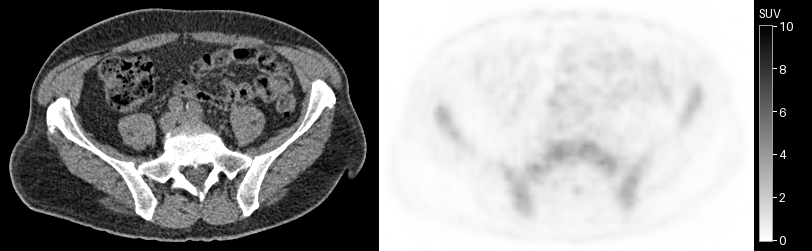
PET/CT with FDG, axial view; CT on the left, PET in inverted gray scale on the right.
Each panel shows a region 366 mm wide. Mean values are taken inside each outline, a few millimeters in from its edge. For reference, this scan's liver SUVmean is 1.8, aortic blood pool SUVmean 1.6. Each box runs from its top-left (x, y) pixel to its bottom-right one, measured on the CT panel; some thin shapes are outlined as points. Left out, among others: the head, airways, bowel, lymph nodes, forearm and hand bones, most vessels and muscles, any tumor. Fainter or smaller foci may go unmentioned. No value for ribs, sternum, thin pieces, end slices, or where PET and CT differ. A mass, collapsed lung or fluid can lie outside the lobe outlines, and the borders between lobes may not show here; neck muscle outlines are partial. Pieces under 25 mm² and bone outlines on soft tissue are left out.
Pelvic level.
Structures:
Left common iliac artery: (186, 101) to (205, 117)
Right common iliac artery: (169, 97) to (181, 113)
Left common iliac vein: (178, 112) to (205, 127)
Right common iliac vein: (159, 112) to (175, 131); SUVmean 1.0, below the liver
Left deep back muscles: (204, 188) to (235, 222); SUVmean 0.5
Right deep back muscles: (158, 191) to (194, 225); SUVmean 0.5
Right gluteus maximus: (98, 198) to (120, 210)
Left gluteus medius: outline (324, 111) (331, 115) (331, 128) (320, 154) (283, 190) (271, 197) (264, 196) (262, 188) (276, 160) (313, 127); SUVmean 0.5
Right gluteus medius: outline (58, 137) (114, 171) (128, 188) (131, 200) (126, 204) (121, 202) (73, 173) (56, 150) (53, 141); SUVmean 0.5
Left psoas: (230, 106) to (263, 142); SUVmean 0.6
Left iliacus: outline (306, 97) (308, 103) (300, 125) (269, 150) (256, 150) (259, 144) (298, 117); SUVmean 0.6
Right psoas: (121, 115) to (154, 147); SUVmean 0.6
Right iliacus: (96, 143) to (128, 157)
Left ilium: outline (318, 78) (334, 94) (332, 107) (324, 108) (308, 130) (269, 163) (258, 186) (257, 208) (244, 216) (236, 199) (239, 185) (256, 157) (274, 151) (301, 125) (309, 107) (312, 83); SUVmean 2.1
Right ilium: outline (59, 97) (68, 98) (78, 130) (90, 143) (116, 160) (132, 163) (154, 195) (151, 219) (136, 213) (132, 191) (111, 164) (69, 139) (55, 125) (50, 131) (47, 109); SUVmean 2.1
Sacrum: (138, 132) to (251, 194); SUVmean 2.7